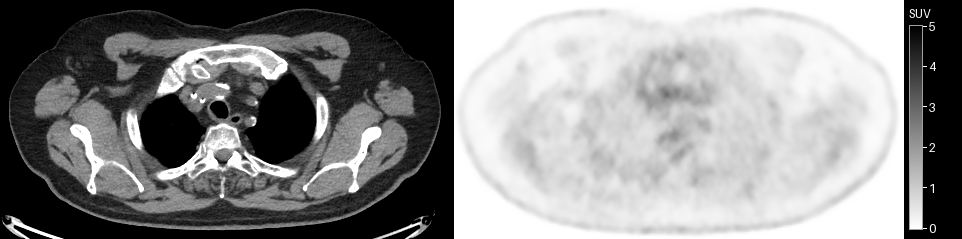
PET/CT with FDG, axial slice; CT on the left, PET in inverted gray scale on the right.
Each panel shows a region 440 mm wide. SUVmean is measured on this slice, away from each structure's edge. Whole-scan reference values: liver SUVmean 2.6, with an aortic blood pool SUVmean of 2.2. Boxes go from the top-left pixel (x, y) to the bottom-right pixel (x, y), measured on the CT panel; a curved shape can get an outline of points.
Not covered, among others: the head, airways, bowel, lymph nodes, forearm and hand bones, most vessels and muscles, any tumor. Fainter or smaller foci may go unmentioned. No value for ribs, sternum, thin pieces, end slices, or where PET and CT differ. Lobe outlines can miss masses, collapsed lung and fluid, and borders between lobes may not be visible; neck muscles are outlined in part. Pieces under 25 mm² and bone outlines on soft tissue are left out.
The slice passes through the thoracic inlet.
Outlined structures:
Left upper lobe: (247, 76) to (315, 163); SUVmean 0.8, well below the liver
Right upper lobe: (141, 95) to (203, 166); SUVmean 0.8, well below the liver
Left deep back muscles: (227, 171) to (261, 195); SUVmean 1.0
Right deep back muscles: (184, 170) to (217, 197); SUVmean 1.0
Right clavicle: (189, 64) to (209, 78)
Left scapula: outline (371, 126) (378, 127) (380, 134) (367, 146) (366, 155) (358, 167) (355, 190) (349, 190) (353, 174) (345, 166) (321, 172) (305, 188) (325, 166) (351, 159) (359, 149) (362, 133); SUVmean 0.8
Right scapula: outline (74, 124) (87, 128) (93, 150) (99, 157) (122, 164) (142, 188) (122, 168) (109, 164) (103, 165) (95, 174) (95, 191) (91, 192) (87, 187) (91, 165) (83, 142) (71, 132); SUVmean 0.7
Sternum: (194, 44) to (253, 64)
Vertebrae (parts of two levels): (204, 124) to (239, 148) and (189, 151) to (216, 178) and (228, 152) to (256, 175) and (220, 177) to (224, 196); SUVmean 1.6
Right ribs: (156, 68) to (183, 98) and (127, 116) to (142, 148) and outline (203, 145) (202, 155) (187, 171) (170, 178) (162, 178) (158, 175) (183, 165)
Left ribs: (265, 55) to (286, 80) and (313, 98) to (326, 140) and outline (244, 153) (270, 165) (291, 170) (293, 173) (276, 175) (260, 170)